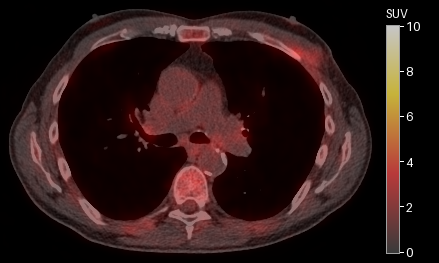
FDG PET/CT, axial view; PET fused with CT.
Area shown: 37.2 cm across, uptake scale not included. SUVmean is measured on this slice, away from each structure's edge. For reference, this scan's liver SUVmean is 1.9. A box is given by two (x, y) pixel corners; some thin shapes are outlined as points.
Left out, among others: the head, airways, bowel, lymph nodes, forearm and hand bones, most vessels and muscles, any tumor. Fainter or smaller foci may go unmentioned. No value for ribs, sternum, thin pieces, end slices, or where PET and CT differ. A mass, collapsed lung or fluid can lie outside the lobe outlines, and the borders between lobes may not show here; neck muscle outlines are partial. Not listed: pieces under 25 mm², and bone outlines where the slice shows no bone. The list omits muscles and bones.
Chest.
Left lower lobe, (213, 154)-(301, 219), SUVmean 0.4, well below the liver. Right lower lobe (84, 147)-(186, 219): SUVmean 0.5, well below the liver. Left upper lobe (202, 41)-(323, 180): SUVmean 0.4, well below the liver. Right upper lobe (59, 38)-(187, 193): SUVmean 0.4, well below the liver. The aorta is at (158, 66)-(197, 103) and (198, 146)-(226, 176), SUVmean 1.4, below the liver. Pulmonary artery, outline (208, 81) (220, 89) (221, 111) (243, 137) (246, 143) (243, 153) (224, 148) (201, 123) (186, 130) (158, 133) (147, 130) (151, 123) (169, 120) (189, 106), SUVmean 1.5, below the liver.
There is a focus of increased uptake in the chest, left of the midline, next to a left rib (peak SUV 3.9 in this picture), at (290, 47)-(314, 63).